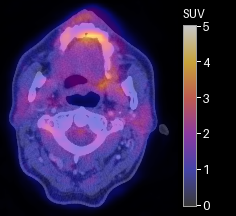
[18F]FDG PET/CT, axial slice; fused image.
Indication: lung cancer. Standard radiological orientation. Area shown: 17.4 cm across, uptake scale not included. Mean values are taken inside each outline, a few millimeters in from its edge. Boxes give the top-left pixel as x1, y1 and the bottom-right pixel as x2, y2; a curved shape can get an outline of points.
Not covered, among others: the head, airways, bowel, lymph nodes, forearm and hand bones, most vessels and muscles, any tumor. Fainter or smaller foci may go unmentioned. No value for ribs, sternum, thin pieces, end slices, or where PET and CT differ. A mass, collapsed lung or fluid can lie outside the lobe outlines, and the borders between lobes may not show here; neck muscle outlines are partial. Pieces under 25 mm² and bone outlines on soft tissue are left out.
Level of the upper cervical spine.
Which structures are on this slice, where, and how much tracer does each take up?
The cervical vertebrae (parts of two levels) are at outline 79,108 103,115 107,120 107,131 113,128 113,120 123,123 123,128 108,133 89,153 77,154 62,147 49,130 37,125 42,115 52,117 and x1=74 y1=114 x2=87 y2=125, SUVmean about 1.2.
There is a focus of increased uptake at the level of the upper neck, over 4 cm in front of the spine (peak SUV 4.0 in this picture), at x1=81 y1=33 x2=103 y2=41.